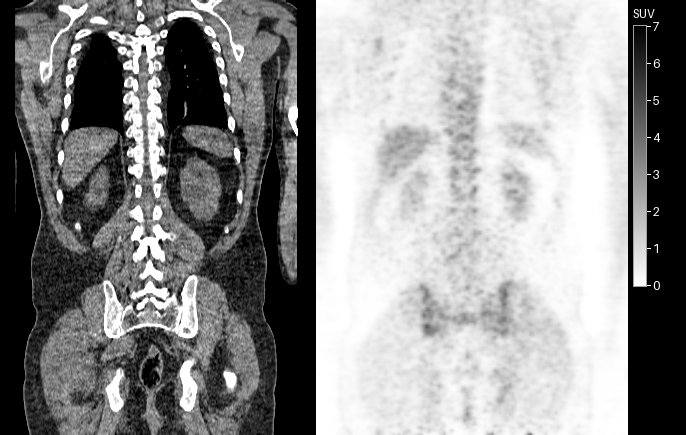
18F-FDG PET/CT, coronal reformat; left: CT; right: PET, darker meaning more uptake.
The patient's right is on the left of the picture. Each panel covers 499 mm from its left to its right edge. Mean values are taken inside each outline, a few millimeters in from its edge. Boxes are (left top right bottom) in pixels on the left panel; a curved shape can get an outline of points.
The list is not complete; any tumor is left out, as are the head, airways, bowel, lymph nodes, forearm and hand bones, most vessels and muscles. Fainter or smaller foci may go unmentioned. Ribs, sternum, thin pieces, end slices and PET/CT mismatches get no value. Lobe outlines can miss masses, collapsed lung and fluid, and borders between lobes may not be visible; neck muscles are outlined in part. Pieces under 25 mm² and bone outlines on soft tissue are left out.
The plane lies in the back part of the trunk.
| Structure | Location | Uptake |
|---|---|---|
| left kidney | (180 157 220 218) | SUVmean about 1.5 |
| right kidney | (85 167 107 203) | - |
| liver | (62 127 116 186) | SUVmean about 2.1 |
| left lower lobe | (164 32 226 130) | SUVmean about 0.4 |
| right lower lobe | (70 45 123 132) | SUVmean about 0.5 |
| left upper lobe | (169 21 201 36) | - |
| right upper lobe | (91 36 114 55) | - |
| spleen | (182 126 231 156) | SUVmean about 1.3 |
| left deep back muscles | (159 255 185 282) and (143 0 164 27) | SUVmean about 1.0 |
| right deep back muscles | (107 247 140 293) and (113 0 135 33) | SUVmean about 0.8 |
| left gluteus maximus | (230 317 256 383) and (209 403 241 434) | SUVmean about 0.8 |
| right gluteus maximus | (42 307 96 434) | SUVmean about 0.6 |
| left gluteus medius | (197 277 226 348) | SUVmean about 1.3 |
| right gluteus medius | (82 283 104 335) | SUVmean about 1.2 |
| left ilium | (178 276 196 336) | SUVmean about 2.7 |
| left hip bone | (179 360 196 410) | SUVmean about 1.6 |
| right ilium | (103 279 121 336) | SUVmean about 2.9 |
| right ischium | (106 367 121 411) | SUVmean about 1.1 |
| sacrum | (120 294 181 333) and (136 298 147 308) | SUVmean about 2.2 |
| left femur | (224 371 235 389) | - |
| left humerus | (288 103 296 126) | SUVmean about 1.0 |
| left scapula | outline 191,0 196,0 199,4 207,4 209,0 220,0 219,3 217,3 213,7 212,10 214,13 217,13 218,15 220,15 220,18 222,21 226,22 226,25 228,26 228,29 230,32 230,36 232,42 233,43 239,43 241,45 242,47 242,55 240,56 239,61 236,61 236,58 233,53 230,42 229,32 227,28 225,27 223,22 220,20 218,16 215,16 214,14 213,16 207,10 203,10 202,8 196,8 | SUVmean about 0.9 |
| right scapula | outline 64,4 72,9 78,9 83,4 86,4 86,8 81,16 77,16 67,29 56,37 51,51 50,76 43,81 40,76 40,64 48,61 54,37 60,30 64,30 70,21 70,17 59,8 | SUVmean about 0.8 |
| vertebrae (parts of 17 levels) | (136 0 140 6) and (136 11 142 21) and (155 17 162 25) and (136 24 149 35) and (122 34 159 50) and (146 47 154 57) and (127 49 140 61) and (132 60 138 72) and (148 60 153 72) and (133 81 137 91) and (148 81 153 95) and (147 96 156 111) and (132 97 138 111) and (147 112 157 126) and (132 114 140 128) and (133 129 142 141) and (148 129 157 143) and (149 144 158 162) and (133 146 142 160) and (151 163 165 179) and (128 165 142 177) and (135 184 140 196) and (154 184 158 196) and (129 206 142 220) and (153 206 161 218) and outline 157,223 162,231 173,232 175,234 174,239 158,237 156,240 156,245 159,247 157,258 153,256 149,245 146,246 142,258 138,258 136,249 141,245 140,240 149,236 156,238 155,225 and (141 227 142 233) and (131 227 139 239) and (160 251 164 260) and (132 253 135 260) and (141 261 161 278) and (133 281 166 297) | SUVmean about 1.9 |
| right ribs | (91 17 105 23) and (76 30 90 38) and (108 32 121 42) and (71 45 79 53) and (118 47 126 53) and (68 58 75 70) and (124 60 131 68) and (65 75 72 87) and (124 77 131 87) and (123 92 131 104) and (65 96 69 108) and (125 111 131 121) and (62 118 67 132) and (127 126 132 136) and (127 148 132 156) and (58 150 62 164) and (129 167 132 173) and (57 189 62 201) and (75 223 79 228) | - |
| left ribs | (168 11 201 20) and (204 26 213 36) and (160 30 166 36) and (212 43 219 51) and (156 47 162 53) and (216 58 223 68) and (154 60 160 70) and (219 75 226 85) and (154 77 159 87) and (154 90 159 102) and (223 94 229 104) and (157 107 160 119) and (228 118 234 130) and (158 124 162 134) and (235 148 239 162) and (160 148 163 155) and (162 167 164 173) and (237 189 241 201) and (225 227 227 231) | - |